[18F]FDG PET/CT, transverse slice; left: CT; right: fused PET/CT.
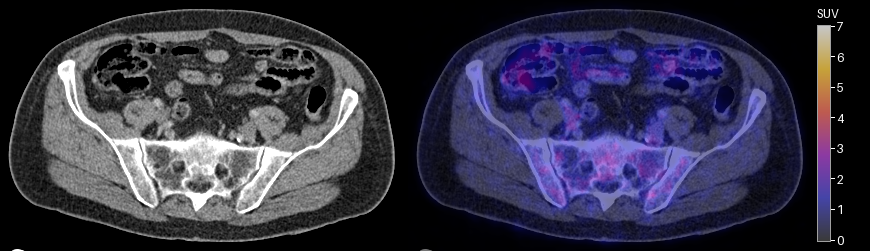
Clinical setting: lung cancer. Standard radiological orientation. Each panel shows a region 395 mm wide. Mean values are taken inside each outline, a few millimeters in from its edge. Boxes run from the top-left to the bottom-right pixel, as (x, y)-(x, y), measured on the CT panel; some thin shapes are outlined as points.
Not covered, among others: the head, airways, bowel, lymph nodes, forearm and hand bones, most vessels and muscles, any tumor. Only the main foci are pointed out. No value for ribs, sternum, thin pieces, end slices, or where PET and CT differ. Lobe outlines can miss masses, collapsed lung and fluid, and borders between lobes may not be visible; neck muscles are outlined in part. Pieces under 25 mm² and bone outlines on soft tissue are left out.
The slice passes through the pelvis.
The left iliac artery is at (251, 110)-(256, 116). Right iliac artery at (154, 97)-(162, 106). Left iliac vein: (241, 122)-(256, 138). The right iliac vein is at (154, 108)-(167, 123). Left deep back muscles (203, 201)-(230, 221): SUVmean 0.6. Right deep back muscles (160, 196)-(191, 218): SUVmean 0.9. Left gluteus maximus, (248, 184)-(337, 223), SUVmean 0.5. The right gluteus maximus is at outline (51, 159) (119, 188) (142, 207) (142, 215) (67, 189) (47, 172) (47, 161), SUVmean 0.6. Left gluteus medius outline (357, 110) (362, 117) (359, 150) (347, 169) (305, 181) (282, 192) (271, 192) (278, 177) (295, 161) (317, 153) (339, 136): SUVmean 0.7. The right gluteus medius is at (43, 91)-(123, 180), SUVmean 0.6. Right gluteus minimus: (58, 82)-(85, 127). Left iliopsoas (254, 97)-(339, 147): SUVmean 0.7. Right iliopsoas (78, 90)-(154, 136): SUVmean 0.7. Left ilium outline (346, 88) (357, 94) (357, 100) (344, 124) (320, 146) (294, 156) (277, 174) (257, 206) (238, 212) (241, 190) (260, 170) (264, 148) (293, 153) (319, 142) (337, 121) (341, 96): SUVmean 1.5. Right ilium outline (67, 59) (74, 62) (74, 84) (83, 113) (112, 136) (139, 142) (140, 160) (156, 194) (154, 206) (138, 200) (114, 147) (94, 127) (84, 123) (69, 104) (66, 87) (58, 73) (58, 65): SUVmean 1.5. Sacrum, (141, 134)-(260, 210), SUVmean 1.7.